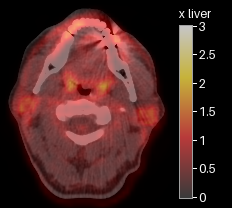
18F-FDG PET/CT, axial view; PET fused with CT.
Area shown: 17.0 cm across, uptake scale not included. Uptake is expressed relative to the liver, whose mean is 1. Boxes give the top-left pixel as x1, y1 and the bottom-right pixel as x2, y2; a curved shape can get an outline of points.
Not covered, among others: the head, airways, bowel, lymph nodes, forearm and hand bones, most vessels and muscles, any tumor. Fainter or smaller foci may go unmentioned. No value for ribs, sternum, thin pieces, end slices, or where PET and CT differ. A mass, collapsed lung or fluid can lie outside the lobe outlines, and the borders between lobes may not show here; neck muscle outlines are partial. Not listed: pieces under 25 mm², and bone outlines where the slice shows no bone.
Level of the upper cervical spine.
Cervical vertebrae (parts of two levels), x1=65 y1=99 x2=95 y2=115 and x1=98 y1=107 x2=109 y2=123 and x1=56 y1=109 x2=63 y2=120 and x1=67 y1=130 x2=101 y2=144, about 0.6 x liver.
A focus of increased uptake lies at the level of the upper neck, left of the midline, in front of the spine, at x1=98 y1=82 x2=108 y2=91; up to 1.8 x liver. There is a focus of increased uptake at the level of the upper neck, right of the midline, in front of the spine (up to 1.7 x liver), at x1=68 y1=78 x2=75 y2=90. A focus of increased uptake lies at the level of the upper neck, over 4 cm in front of the spine, near the midline, at x1=73 y1=22 x2=82 y2=28; up to 1.5 x liver.